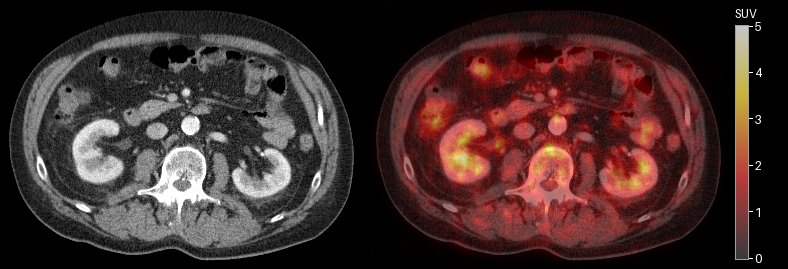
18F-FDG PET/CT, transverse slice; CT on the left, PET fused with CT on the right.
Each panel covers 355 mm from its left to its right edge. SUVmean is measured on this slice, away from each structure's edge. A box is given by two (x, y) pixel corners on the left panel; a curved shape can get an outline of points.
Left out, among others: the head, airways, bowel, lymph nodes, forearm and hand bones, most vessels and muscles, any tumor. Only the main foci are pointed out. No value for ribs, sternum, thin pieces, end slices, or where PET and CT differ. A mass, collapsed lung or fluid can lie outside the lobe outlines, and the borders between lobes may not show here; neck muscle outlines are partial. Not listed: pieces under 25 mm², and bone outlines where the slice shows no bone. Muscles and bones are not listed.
Abdominal level.
Outlined structures:
- Left kidney: (232, 148)-(290, 196); SUVmean 2.2
- Right kidney: (72, 119)-(122, 182); SUVmean 2.4
- Pancreas: (141, 100)-(171, 116); SUVmean 1.6
- Aorta: (181, 116)-(199, 133); SUVmean 1.9
- Inferior vena cava: (148, 122)-(167, 138); SUVmean 1.5
Increased uptake in or close to the right kidney lies at (89, 156)-(99, 163); peak above SUV 5, the top of the scale.